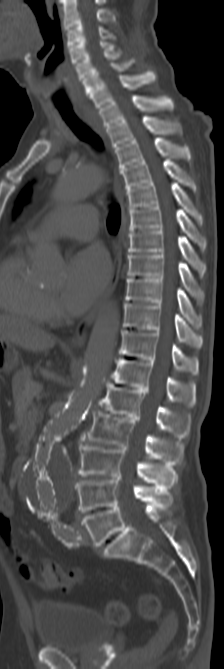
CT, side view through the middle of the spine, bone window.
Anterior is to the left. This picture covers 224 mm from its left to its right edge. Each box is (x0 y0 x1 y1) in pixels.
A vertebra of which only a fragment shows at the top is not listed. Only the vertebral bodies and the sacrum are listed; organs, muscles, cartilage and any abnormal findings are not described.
The C2 vertebra is at (63 0 80 29) (only partly shown). C3: (67 29 83 43). C4 at (70 45 84 59). C5: (76 61 91 74). C6 at (84 72 101 90). The C7 vertebra is at (91 87 111 104). T1 at (101 105 119 122). The T2 vertebra is at (109 122 131 143). The T3 vertebra is at (116 143 140 164). T4 at (123 164 150 185). T5 at (128 186 156 206). T6 at (131 208 161 227). T7 at (131 231 162 251). T8 at (129 255 162 275). The T9 vertebra is at (126 279 161 302). The T10 vertebra is at (124 305 159 329). T11 at (121 332 156 359). T12 at (114 360 151 389). L1: (103 386 143 416). L2 at (90 411 133 445). L3 at (81 447 122 475). L4: (77 480 116 509). L5 at (83 509 122 543). The sacrum and coccyx are at (104 522 199 656).